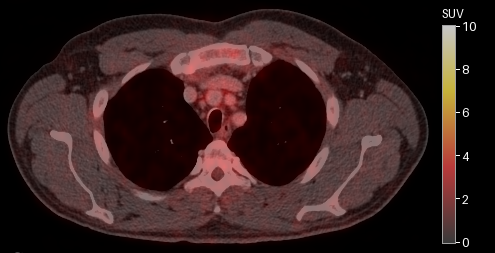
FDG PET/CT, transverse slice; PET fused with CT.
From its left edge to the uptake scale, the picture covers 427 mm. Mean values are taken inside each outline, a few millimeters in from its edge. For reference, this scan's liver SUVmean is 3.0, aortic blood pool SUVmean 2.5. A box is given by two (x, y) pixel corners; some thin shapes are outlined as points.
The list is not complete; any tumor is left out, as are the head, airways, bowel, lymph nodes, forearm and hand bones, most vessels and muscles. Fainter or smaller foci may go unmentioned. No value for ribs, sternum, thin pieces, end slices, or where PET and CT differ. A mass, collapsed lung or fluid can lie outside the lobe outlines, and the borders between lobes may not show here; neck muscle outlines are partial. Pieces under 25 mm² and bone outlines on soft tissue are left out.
Chest.
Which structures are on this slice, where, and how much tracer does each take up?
| Structure | Location | Uptake |
|---|---|---|
| left upper lobe | (228, 61)-(325, 183) | SUVmean 0.7, well below the liver |
| right upper lobe | (104, 70)-(211, 190) | SUVmean 0.6, well below the liver |
| left deep back muscles | (223, 187)-(259, 216) | SUVmean 1.1 |
| right deep back muscles | (175, 187)-(213, 217) | SUVmean 1.1 |
| left scapula | outline (376, 135) (381, 137) (380, 142) (365, 150) (359, 168) (338, 196) (343, 212) (310, 210) (298, 218) (304, 206) (325, 202) (341, 186) (358, 165) (362, 139) | SUVmean 1.1 |
| right scapula | outline (52, 131) (70, 135) (73, 169) (95, 202) (111, 213) (110, 222) (87, 212) (92, 207) (91, 198) (70, 168) (67, 145) (54, 138) | - |
| sternum | (190, 43)-(249, 68) | - |
| vertebrae (parts of two levels) | (204, 140)-(231, 157) and (184, 160)-(250, 194) | SUVmean 1.9 |
| right ribs | (121, 64)-(148, 83) and (94, 90)-(106, 117) and (95, 132)-(108, 163) and (192, 158)-(201, 173) and (141, 194)-(153, 199) | - |
| left ribs | (297, 61)-(317, 80) and (326, 98)-(337, 126) and outline (325, 149) (327, 149) (327, 154) (322, 165) (310, 179) (301, 182) (312, 161) (321, 150) and (233, 158)-(255, 182) | - |